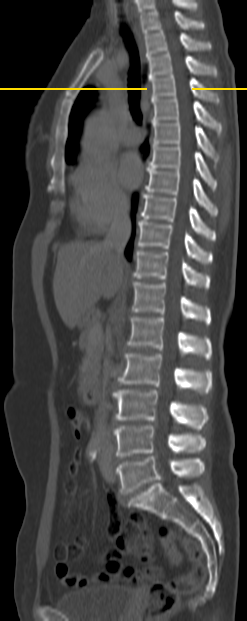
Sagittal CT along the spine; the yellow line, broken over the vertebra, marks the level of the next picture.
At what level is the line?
The slice is at T4.
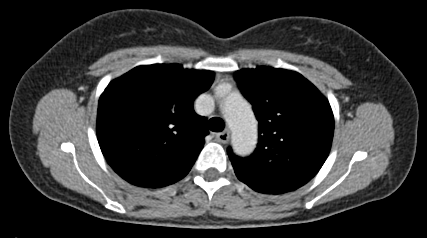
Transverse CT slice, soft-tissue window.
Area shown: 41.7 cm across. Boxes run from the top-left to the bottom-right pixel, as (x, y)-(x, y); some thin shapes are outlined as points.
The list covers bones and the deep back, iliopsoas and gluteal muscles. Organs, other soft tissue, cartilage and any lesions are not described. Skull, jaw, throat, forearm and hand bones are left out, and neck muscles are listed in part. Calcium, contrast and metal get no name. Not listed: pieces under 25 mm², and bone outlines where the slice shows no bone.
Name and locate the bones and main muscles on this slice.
| Structure | Location |
|---|---|
| T4 vertebra | (197, 144)-(226, 171) and (194, 178)-(229, 197) |
| sternum | (198, 57)-(237, 71) |
| left scapula | outline (358, 151) (365, 152) (366, 156) (355, 161) (339, 183) (321, 195) (310, 207) (307, 207) (308, 202) (324, 192) (347, 171) (354, 154) |
| right scapula | outline (67, 142) (74, 147) (75, 159) (82, 173) (107, 198) (118, 203) (123, 211) (105, 206) (105, 197) (82, 177) (75, 165) (73, 155) (61, 149) (61, 144) |
| left deep back muscles | (214, 189)-(246, 211) |
| right deep back muscles | (174, 187)-(206, 209) |
| right ribs | (134, 56)-(161, 66) and (96, 76)-(109, 97) and (90, 129)-(105, 171) |
| left ribs | (276, 59)-(298, 71) and (328, 93)-(338, 120) and (310, 153)-(335, 189) |